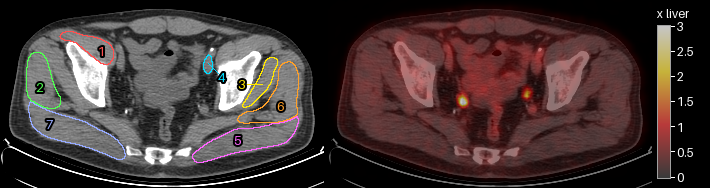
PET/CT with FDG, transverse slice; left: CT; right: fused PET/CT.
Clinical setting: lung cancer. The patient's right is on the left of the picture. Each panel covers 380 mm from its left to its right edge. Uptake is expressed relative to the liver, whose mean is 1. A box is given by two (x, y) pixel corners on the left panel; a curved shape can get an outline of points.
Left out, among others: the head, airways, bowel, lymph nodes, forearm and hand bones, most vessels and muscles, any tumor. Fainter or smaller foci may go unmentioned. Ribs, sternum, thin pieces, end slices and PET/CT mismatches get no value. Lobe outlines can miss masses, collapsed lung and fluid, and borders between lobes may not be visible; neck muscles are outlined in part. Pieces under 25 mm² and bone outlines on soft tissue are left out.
The slice passes through the pelvis.
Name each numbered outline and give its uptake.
1: right iliopsoas, mean uptake 0.4 times the liver's
2: right gluteus medius, mean uptake 0.4 times the liver's
3: left gluteus minimus, mean uptake 0.3 times the liver's
4: left external iliac vein
5: left gluteus maximus, mean uptake 0.2 times the liver's
6: left gluteus medius, mean uptake 0.3 times the liver's
7: right gluteus maximus, mean uptake 0.3 times the liver's
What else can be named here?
Left external iliac artery: (209, 47)-(215, 56)
Right external iliac artery: (116, 45)-(121, 52)
Right external iliac vein: (117, 52)-(124, 69)
Right gluteus minimus: outline (51, 46) (59, 50) (82, 100) (70, 97) (58, 82) (49, 58) (48, 51); mean uptake 0.4 times the liver's
Left iliopsoas: (217, 36)-(269, 61); mean uptake 0.3 times the liver's
Left ilium: (218, 52)-(260, 110); mean uptake 0.4 times the liver's
Right ilium: (66, 42)-(106, 106); mean uptake 0.5 times the liver's
Sacrum: (145, 147)-(171, 163) and (126, 147)-(140, 155) and (176, 148)-(190, 155); mean uptake 0.4 times the liver's
There is also increased uptake at (131, 97)-(138, 105) (peak above 3 times the liver's mean, the top of the scale).